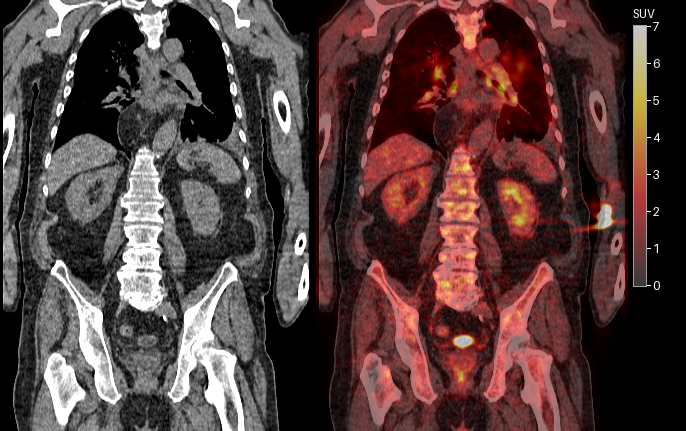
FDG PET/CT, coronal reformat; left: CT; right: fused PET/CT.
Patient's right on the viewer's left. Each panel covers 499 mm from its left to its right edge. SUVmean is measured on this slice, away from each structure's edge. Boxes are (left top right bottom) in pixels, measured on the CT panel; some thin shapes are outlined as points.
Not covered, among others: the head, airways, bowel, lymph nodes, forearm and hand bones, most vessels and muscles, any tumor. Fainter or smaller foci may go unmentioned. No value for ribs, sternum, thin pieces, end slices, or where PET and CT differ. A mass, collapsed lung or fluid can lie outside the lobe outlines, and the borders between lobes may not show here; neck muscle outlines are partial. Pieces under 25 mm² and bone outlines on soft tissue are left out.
The plane lies in the back part of the trunk.
[{"structure": "urinary bladder", "location": "(138 335 155 344)", "uptake": "peak over SUV 7, where the scale ends"}, {"structure": "left kidney", "location": "(181 178 220 233)", "uptake": "SUVmean about 3.1"}, {"structure": "right kidney", "location": "(65 167 118 220)", "uptake": "SUVmean about 2.5"}, {"structure": "liver", "location": "(48 135 115 194)", "uptake": "SUVmean about 2.1"}, {"structure": "left lower lobe", "location": "(181 82 234 141)", "uptake": "SUVmean about 0.9"}, {"structure": "right lower lobe", "location": "(54 79 133 149)", "uptake": "SUVmean about 0.8"}, {"structure": "left upper lobe", "location": "(167 4 229 87)", "uptake": "SUVmean about 0.8 away from the focus"}, {"structure": "right upper lobe", "location": "(74 9 142 87)", "uptake": "SUVmean about 0.9"}, {"structure": "spleen", "location": "(176 141 240 183)", "uptake": "SUVmean about 1.7"}, {"structure": "aorta", "location": "(152 120 176 156) and (163 39 181 63)", "uptake": "SUVmean about 1.5"}, {"structure": "left iliac vein", "location": "(159 300 175 318)", "uptake": "SUVmean about 1.9"}, {"structure": "pulmonary artery", "location": "(174 66 187 74)"}, {"structure": "left gluteus medius", "location": "(230 281 250 342)", "uptake": "SUVmean about 1.1"}, {"structure": "right gluteus medius", "location": "(37 277 62 359)", "uptake": "SUVmean about 1.2"}, {"structure": "left gluteus minimus", "location": "(213 289 231 346)", "uptake": "SUVmean about 0.9"}, {"structure": "right gluteus minimus", "location": "(57 290 79 351)", "uptake": "SUVmean about 1.1"}, {"structure": "left psoas", "location": "(162 202 182 273)", "uptake": "SUVmean about 1.2"}, {"structure": "left iliopsoas", "location": "outline 218,268 219,273 213,286 203,294 199,301 185,308 182,304 183,298 196,285 208,279", "uptake": "SUVmean about 1.1"}, {"structure": "right psoas", "location": "(105 202 121 258)", "uptake": "SUVmean about 1.0"}, {"structure": "right iliacus", "location": "(74 279 101 306)", "uptake": "SUVmean about 1.2"}, {"structure": "left ilium, acetabulum and ischium", "location": "outline 225,262 231,262 231,265 234,266 236,270 235,280 229,282 221,290 213,307 209,322 209,329 213,338 206,342 200,342 193,349 196,363 187,375 189,391 180,400 173,402 168,392 176,378 183,328 185,327 183,315 188,307 199,302 206,292 214,286", "uptake": "SUVmean about 2.2"}, {"structure": "right ilium, acetabulum and ischium", "location": "outline 56,260 64,262 69,280 79,293 90,304 99,309 101,313 101,334 107,350 107,357 111,364 112,381 117,393 120,394 114,404 104,400 97,393 96,384 94,383 94,367 86,361 80,348 80,317 77,305 62,281 51,273 51,268", "uptake": "SUVmean about 2.1"}, {"structure": "sacrum", "location": "(129 298 154 308)", "uptake": "SUVmean about 2.3"}, {"structure": "left femur", "location": "(191 339 243 430)", "uptake": "SUVmean about 1.6"}, {"structure": "right femur", "location": "(44 352 84 424)", "uptake": "SUVmean about 1.4"}, {"structure": "left humerus", "location": "(273 90 289 132)", "uptake": "SUVmean about 1.0"}, {"structure": "right humerus", "location": "(2 112 14 162)", "uptake": "SUVmean about 1.0"}, {"structure": "left scapula", "location": "outline 222,0 240,0 236,6 236,14 239,19 246,19 248,21 246,27 244,25 242,27 236,27 235,17 231,7", "uptake": "SUVmean about 1.4"}, {"structure": "right scapula", "location": "outline 49,0 60,0 68,6 76,6 83,0 87,2 90,0 101,2 103,0 106,2 106,6 103,8 97,6 87,10 74,6 62,17 59,35 46,36 46,30 53,28 58,23 58,15", "uptake": "SUVmean about 1.5"}, {"structure": "vertebrae (parts of 11 levels)", "location": "(122 0 144 8) and (152 0 170 6) and (141 11 162 31) and (146 30 160 44) and (149 45 157 48) and (139 148 148 151) and (131 156 157 173) and (124 178 161 198) and (121 201 162 222) and (124 225 160 246) and (122 247 159 269) and (117 270 162 295)", "uptake": "SUVmean about 3.0"}, {"structure": "right ribs", "location": "(105 2 118 10) and (134 15 139 21) and (80 30 87 40) and (70 54 75 63) and (66 71 72 80) and (64 86 69 96) and (57 103 62 115) and (51 126 56 138) and (46 154 49 166) and (43 186 47 194)"}, {"structure": "left ribs", "location": "(162 11 165 18) and (210 17 217 29) and (222 43 228 55) and (227 64 231 72) and (230 82 235 95) and (235 105 240 117) and (239 129 244 141) and (243 157 247 168) and (246 187 249 196)"}]
Increased uptake in or close to the left kidney lies at (188 187 204 201) and (197 214 209 224); brightest of these: peak SUV 5.9 in this picture.
A focus of increased uptake lies at the level of the abdomen, 23 cm left of the midline, at (276 204 296 228); peak over SUV 7, where the scale ends. Focal uptake in the chest, left of the midline, at (180 77 193 96): peak SUV 5.8 in this picture. A focus of increased uptake lies in the chest, left of the midline, at (169 75 174 87); peak SUV 5.2 in this picture. A focus of increased uptake lies in the chest, right of the midline, at (133 81 141 93); peak SUV 5.2 in this picture. Focal uptake in the chest, left of the midline, next to the left lower lobe, at (194 96 200 102): peak SUV 5.2 in this picture. There is a focus of increased uptake in the right lung field, in or next to the right upper lobe (peak SUV 4.8 in this picture), at (117 67 125 80).
There is also increased uptake at (143 373 146 379) (peak SUV 5.0 in this picture), outside the named organs.